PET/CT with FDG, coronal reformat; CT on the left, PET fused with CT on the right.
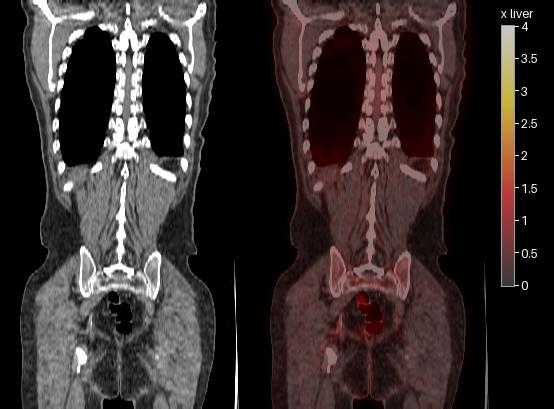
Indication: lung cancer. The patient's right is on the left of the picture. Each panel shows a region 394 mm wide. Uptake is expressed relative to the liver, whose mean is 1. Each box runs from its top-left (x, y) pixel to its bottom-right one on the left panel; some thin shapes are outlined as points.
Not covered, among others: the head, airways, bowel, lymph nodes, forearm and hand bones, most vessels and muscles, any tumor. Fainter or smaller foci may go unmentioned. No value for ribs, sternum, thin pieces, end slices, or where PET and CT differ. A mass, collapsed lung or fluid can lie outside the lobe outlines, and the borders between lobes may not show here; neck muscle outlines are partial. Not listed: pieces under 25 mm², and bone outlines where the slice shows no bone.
The plane lies in the back part of the trunk.
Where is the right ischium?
At (76, 347) to (86, 371).
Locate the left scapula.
Outline (198, 6) (205, 6) (205, 11) (198, 21) (195, 21) (192, 25) (193, 65) (192, 71) (188, 71) (192, 56) (189, 49) (190, 34) (187, 25) (165, 21) (163, 16) (160, 15) (159, 9) (163, 9) (168, 19) (183, 19) (184, 22) (188, 22) (195, 15).
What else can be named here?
Sacrum: (91, 262) to (148, 296); mean uptake 0.5 times the liver's
Left ribs: (148, 22) to (151, 24) and (141, 34) to (148, 46) and (171, 34) to (179, 46) and (138, 53) to (143, 65) and (179, 53) to (185, 65) and (138, 69) to (141, 80) and (184, 75) to (189, 86) and (137, 87) to (140, 96) and (187, 94) to (190, 108) and (136, 100) to (142, 111) and (186, 116) to (191, 127) and (140, 119) to (145, 127) and (184, 134) to (189, 146) and (142, 137) to (149, 146) and (182, 159) to (186, 171) and (151, 165) to (175, 180)
Vertebrae (parts of 16 levels): (126, 3) to (129, 15) and (124, 19) to (131, 30) and (141, 22) to (146, 30) and (111, 25) to (117, 33) and (119, 31) to (137, 40) and (119, 41) to (127, 49) and (130, 41) to (140, 49) and (121, 53) to (125, 65) and (133, 53) to (136, 68) and (119, 75) to (124, 86) and (132, 75) to (137, 86) and (117, 91) to (123, 102) and (131, 91) to (135, 102) and (116, 106) to (121, 115) and (131, 106) to (135, 115) and (115, 119) to (123, 139) and (128, 119) to (139, 139) and (111, 134) to (134, 158) and (133, 140) to (141, 146) and (135, 153) to (137, 161) and (111, 156) to (115, 161) and (121, 162) to (128, 177) and (121, 181) to (125, 199) and (116, 200) to (124, 218) and (117, 219) to (125, 236) and (117, 234) to (123, 249) and (118, 250) to (122, 261)
Right scapula: outline (33, 0) (46, 0) (48, 8) (52, 12) (53, 16) (77, 16) (78, 12) (90, 12) (90, 15) (92, 16) (92, 18) (87, 18) (86, 21) (81, 21) (80, 18) (66, 18) (65, 21) (59, 21) (58, 24) (55, 25) (51, 37) (52, 83) (55, 84) (53, 90) (50, 90) (48, 83) (50, 68) (49, 50) (52, 25) (45, 15) (45, 12) (42, 11) (40, 6) (37, 5) (36, 2) (33, 2); mean uptake 0.3 times the liver's
Right ilium: (79, 247) to (95, 296); mean uptake 0.5 times the liver's
Right upper lobe: (72, 28) to (109, 52)
Right gluteus maximus: (36, 259) to (77, 408); mean uptake 0.3 times the liver's
Left ilium: (144, 250) to (160, 299); mean uptake 0.5 times the liver's
Right lower lobe: (59, 44) to (115, 158) and (64, 156) to (69, 161); mean uptake 0.2 times the liver's
Left deep back muscles: (125, 153) to (170, 261) and (130, 6) to (145, 33); mean uptake 0.3 times the liver's
Left gluteus maximus: (150, 262) to (199, 408); mean uptake 0.3 times the liver's
Right deep back muscles: (78, 162) to (120, 264) and (107, 6) to (124, 30); mean uptake 0.3 times the liver's
Right ribs: (100, 25) to (110, 30) and (69, 31) to (82, 43) and (112, 41) to (118, 49) and (63, 50) to (69, 58) and (116, 53) to (120, 65) and (59, 66) to (66, 74) and (116, 69) to (118, 77) and (58, 81) to (62, 90) and (114, 87) to (116, 96) and (56, 100) to (59, 111) and (112, 100) to (116, 111) and (53, 119) to (58, 130) and (109, 119) to (113, 127) and (105, 137) to (109, 143) and (53, 140) to (58, 152) and (59, 162) to (63, 174) and (92, 162) to (101, 171) and (64, 181) to (71, 189)
Left lower lobe: (143, 34) to (185, 155) and (174, 150) to (178, 155); mean uptake 0.2 times the liver's